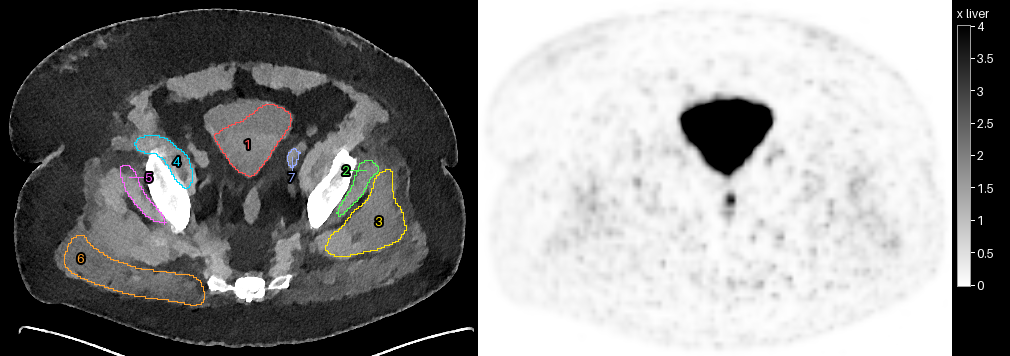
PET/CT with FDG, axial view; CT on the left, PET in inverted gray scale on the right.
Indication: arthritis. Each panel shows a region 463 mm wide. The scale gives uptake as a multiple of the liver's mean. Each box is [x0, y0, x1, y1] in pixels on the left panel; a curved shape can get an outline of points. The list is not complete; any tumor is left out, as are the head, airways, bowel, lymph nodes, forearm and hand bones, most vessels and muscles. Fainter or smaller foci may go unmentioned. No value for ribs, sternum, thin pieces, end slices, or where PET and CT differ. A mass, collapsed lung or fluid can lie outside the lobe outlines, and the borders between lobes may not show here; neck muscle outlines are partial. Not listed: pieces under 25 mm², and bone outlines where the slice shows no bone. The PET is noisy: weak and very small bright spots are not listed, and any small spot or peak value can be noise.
Pelvis.
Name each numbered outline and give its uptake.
1: urinary bladder, peak above 4 times the liver's mean, the top of the scale
2: left gluteus minimus, mean uptake 0.3 times the liver's
3: left gluteus medius, mean uptake 0.5 times the liver's
4: right iliopsoas, mean uptake 0.3 times the liver's
5: right gluteus minimus, mean uptake 0.3 times the liver's
6: right gluteus maximus, mean uptake 0.2 times the liver's
7: left external iliac vein
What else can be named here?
Left external iliac artery: [296, 142, 306, 151]
Right external iliac artery: [188, 145, 196, 153]
Right external iliac vein: [194, 151, 209, 167]
Left gluteus maximus: [290, 235, 421, 302]; mean uptake 0.3 times the liver's
Right gluteus medius: [85, 177, 152, 256] and [156, 238, 170, 250]; mean uptake 0.6 times the liver's
Left iliopsoas: [299, 125, 360, 188]; mean uptake 0.2 times the liver's
Left ilium: [308, 150, 354, 227]; mean uptake 0.4 times the liver's
Right ilium: [146, 153, 188, 230]; mean uptake 0.5 times the liver's
Sacrum: [208, 276, 290, 302]; mean uptake 0.4 times the liver's
Increased uptake in or close to the urinary bladder lies at [201, 97, 295, 177]; peak above 4 times the liver's mean, the top of the scale.
Further areas of uptake in the abdomen or pelvis: [248, 194, 256, 205]; peak uptake 3.9 times the liver's mean.